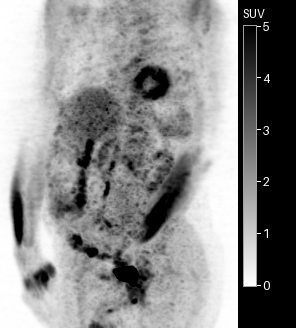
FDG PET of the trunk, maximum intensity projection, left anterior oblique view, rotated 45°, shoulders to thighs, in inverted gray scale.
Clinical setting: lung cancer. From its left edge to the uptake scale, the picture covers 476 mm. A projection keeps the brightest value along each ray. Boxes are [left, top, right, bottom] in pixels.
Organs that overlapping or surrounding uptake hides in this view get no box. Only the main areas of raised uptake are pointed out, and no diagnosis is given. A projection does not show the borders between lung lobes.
Heart, [98, 57, 174, 102], peak above SUV 5, the top of the scale. Liver [59, 86, 131, 160]: projected value about SUV 3.2. The spleen is at [149, 101, 194, 141], projected value about SUV 2.4. Right kidney, [88, 133, 124, 184], peak above SUV 5, the top of the scale. Left kidney [138, 144, 180, 198]: peak above SUV 5, the top of the scale. Urinary bladder, [106, 263, 151, 300], peak above SUV 5, the top of the scale.
An area of increased uptake lies in or next to an elbow, forearm or hand, covering [11, 189, 24, 244]; peak above SUV 5, the top of the scale. An area of increased uptake lies in or next to an elbow, forearm or hand, covering [141, 171, 189, 241]; peak above SUV 5, the top of the scale. There is a focus of increased uptake in or next to an elbow, forearm or hand (peak above SUV 5, the top of the scale), at [33, 269, 50, 285]. There is a focus of increased uptake in the chest, left of the midline (peak SUV 4.8 in this picture), at [122, 56, 146, 70]. Focal uptake in or next to an elbow, forearm or hand, at [117, 280, 123, 283]: peak SUV 4.7 in this picture. There is a focus of increased uptake in or next to an elbow, forearm or hand (peak SUV 4.6 in this picture), at [137, 280, 138, 282].
Further areas of uptake project over the abdomen or pelvis at [72, 169, 87, 211], [76, 149, 92, 169], [112, 249, 128, 267], [86, 245, 112, 259], [70, 233, 83, 246] and [57, 204, 74, 211]; highest among them: peak above SUV 5, the top of the scale.